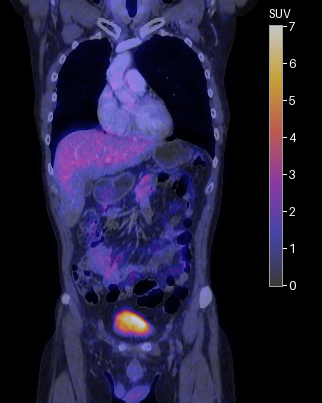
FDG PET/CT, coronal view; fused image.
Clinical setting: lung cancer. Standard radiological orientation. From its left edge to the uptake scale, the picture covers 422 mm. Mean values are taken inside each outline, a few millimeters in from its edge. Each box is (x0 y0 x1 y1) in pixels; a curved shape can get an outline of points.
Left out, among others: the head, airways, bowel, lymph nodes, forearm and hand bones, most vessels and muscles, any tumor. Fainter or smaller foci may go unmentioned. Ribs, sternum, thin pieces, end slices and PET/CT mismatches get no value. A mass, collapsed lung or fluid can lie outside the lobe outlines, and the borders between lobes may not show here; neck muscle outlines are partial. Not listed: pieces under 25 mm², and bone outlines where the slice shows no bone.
The plane lies in the front part of the trunk.
[{"structure": "urinary bladder", "location": "(113 313 153 336)", "uptake": "peak over SUV 7, where the scale ends"}, {"structure": "gallbladder", "location": "(84 182 91 194)"}, {"structure": "liver", "location": "(54 129 157 226)", "uptake": "SUVmean about 2.0"}, {"structure": "left lower lobe", "location": "(167 92 213 156)", "uptake": "SUVmean about 0.2"}, {"structure": "right lower lobe", "location": "(50 67 97 164)", "uptake": "SUVmean about 0.3"}, {"structure": "right middle lobe", "location": "(89 84 103 98) and (57 75 68 87)"}, {"structure": "left upper lobe", "location": "(134 36 205 130)", "uptake": "SUVmean about 0.3"}, {"structure": "right upper lobe", "location": "(63 39 110 83)", "uptake": "SUVmean about 0.3"}, {"structure": "stomach", "location": "(151 141 191 170) and (100 172 133 201)", "uptake": "SUVmean about 0.7"}, {"structure": "left thyroid lobe", "location": "(132 0 147 23)"}, {"structure": "right thyroid lobe", "location": "(111 0 128 23)"}, {"structure": "myocardium", "location": "(128 97 174 141)", "uptake": "SUVmean about 1.2"}, {"structure": "right atrium", "location": "(95 86 119 132)", "uptake": "SUVmean about 1.4"}, {"structure": "left ventricle", "location": "(139 105 168 136) and (130 101 135 108)", "uptake": "SUVmean about 1.3"}, {"structure": "right ventricle", "location": "(116 107 132 138)", "uptake": "SUVmean about 1.4"}, {"structure": "aorta", "location": "(106 52 132 102)", "uptake": "SUVmean about 1.6"}, {"structure": "portal and splenic vein", "location": "(104 157 111 162)"}, {"structure": "main pulmonary artery", "location": "(124 69 145 95)", "uptake": "SUVmean about 1.6"}, {"structure": "left iliopsoas", "location": "(183 296 199 340)", "uptake": "SUVmean about 0.8"}, {"structure": "right iliopsoas", "location": "(73 315 79 331)"}, {"structure": "left ilium", "location": "(200 287 210 306)", "uptake": "SUVmean about 1.0"}, {"structure": "left pubic bone near the pubic tubercle", "location": "(141 343 150 350)"}, {"structure": "right ilium", "location": "(62 294 68 303)"}, {"structure": "right pubic bone near the pubic tubercle", "location": "(119 345 123 350)"}, {"structure": "left clavicle", "location": "(139 19 163 36)", "uptake": "SUVmean about 0.7"}, {"structure": "right clavicle", "location": "(97 19 119 38)", "uptake": "SUVmean about 0.8"}, {"structure": "right ribs", "location": "(90 34 99 38) and (73 41 77 48) and (59 54 65 63) and (52 73 56 81) and (52 94 56 100) and (48 112 52 121) and (45 135 49 145) and (48 165 52 175)"}, {"structure": "left ribs", "location": "(161 30 172 36) and (185 39 190 46) and (198 54 202 61) and (204 71 208 78) and (207 90 211 96) and (210 109 215 117) and (214 129 217 140) and (213 157 215 168) and (205 184 212 192)"}]